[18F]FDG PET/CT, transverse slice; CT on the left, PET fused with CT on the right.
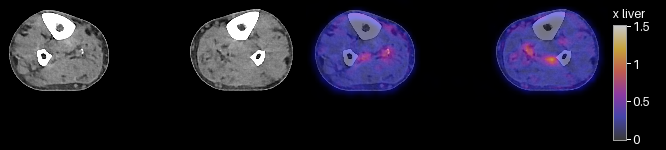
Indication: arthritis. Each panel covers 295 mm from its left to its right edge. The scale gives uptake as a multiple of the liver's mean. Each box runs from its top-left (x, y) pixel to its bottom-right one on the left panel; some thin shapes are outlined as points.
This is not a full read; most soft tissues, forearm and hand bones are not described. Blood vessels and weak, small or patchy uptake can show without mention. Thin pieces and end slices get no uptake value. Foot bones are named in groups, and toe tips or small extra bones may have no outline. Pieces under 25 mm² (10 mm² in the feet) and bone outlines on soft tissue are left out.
Lower legs.
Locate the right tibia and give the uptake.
At (42, 12) to (75, 38); mean uptake 0.1 times the liver's.
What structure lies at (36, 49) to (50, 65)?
Right fibula.
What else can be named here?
Left tibia: (226, 10) to (259, 40); mean uptake 0.1 times the liver's
Left fibula: (251, 50) to (265, 65)